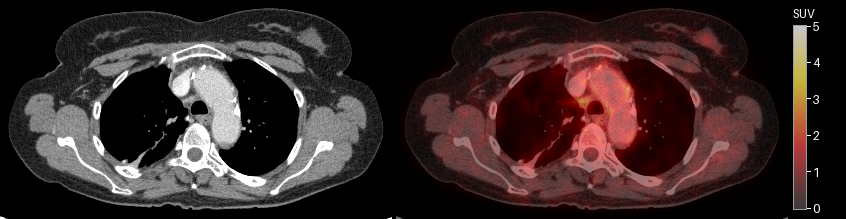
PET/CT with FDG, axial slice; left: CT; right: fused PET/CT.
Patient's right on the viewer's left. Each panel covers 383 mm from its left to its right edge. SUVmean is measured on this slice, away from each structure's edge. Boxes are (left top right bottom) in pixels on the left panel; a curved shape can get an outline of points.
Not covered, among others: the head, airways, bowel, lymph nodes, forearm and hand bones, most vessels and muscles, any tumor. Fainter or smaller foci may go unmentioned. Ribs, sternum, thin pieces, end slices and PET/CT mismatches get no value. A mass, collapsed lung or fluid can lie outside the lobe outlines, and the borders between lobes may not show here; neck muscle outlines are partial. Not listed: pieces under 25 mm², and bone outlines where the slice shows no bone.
Thoracic level.
Structures:
Left upper lobe: (220 59 297 175); SUVmean 0.5
Right upper lobe: (100 64 186 166); SUVmean 0.7
Aorta: (194 67 239 145); SUVmean 1.5
Left deep back muscles: (197 170 223 188); SUVmean 0.7
Right deep back muscles: (160 167 190 185); SUVmean 0.5
Left scapula: outline 321,141 330,142 332,146 329,149 320,151 305,170 286,180 278,191 273,193 272,191 284,180 306,166
Right scapula: outline 65,137 72,138 79,156 86,164 104,174 118,187 127,189 129,192 113,191 106,177 84,165 70,146 58,143 59,138
Sternum: (173 44 224 62)
Vertebra: (169 124 222 175); SUVmean 1.5
Right ribs: (114 70 126 86) and (94 101 100 117) and (94 136 102 154) and (115 166 139 177)
Left ribs: (252 56 274 72) and (294 89 302 105) and (289 138 300 163) and outline 212,145 228,168 241,175 265,179 265,182 262,185 247,185 224,172 209,152